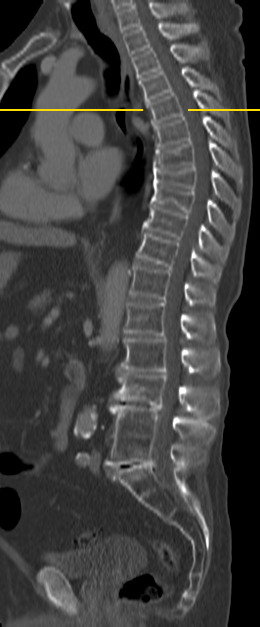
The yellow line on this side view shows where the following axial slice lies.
Level: T5.
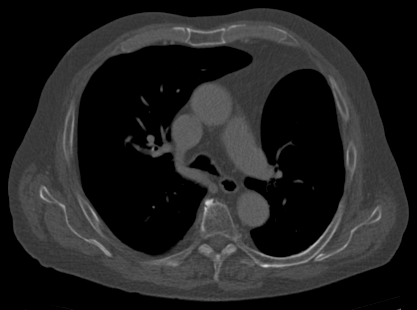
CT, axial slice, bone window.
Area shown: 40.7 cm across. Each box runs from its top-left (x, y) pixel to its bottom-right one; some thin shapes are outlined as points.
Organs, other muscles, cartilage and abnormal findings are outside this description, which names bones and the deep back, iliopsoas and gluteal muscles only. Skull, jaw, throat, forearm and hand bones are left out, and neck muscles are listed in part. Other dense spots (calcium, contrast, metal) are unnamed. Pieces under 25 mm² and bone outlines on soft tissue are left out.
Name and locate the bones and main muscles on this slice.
T5 vertebra at (200, 198) to (236, 239) and (198, 246) to (231, 279). Part of T6: (221, 245) to (236, 251) and (241, 258) to (253, 265) and (201, 245) to (211, 250). Left 4th rib at (331, 78) to (348, 120). Left 5th rib: (346, 143) to (356, 179). Left 6th rib: outline (340, 209) (341, 217) (333, 233) (321, 250) (305, 262) (266, 267) (255, 262) (238, 246) (238, 239) (246, 247) (269, 257) (301, 254) (325, 233). Right 4th rib at (63, 104) to (73, 162). The right 5th rib is at outline (78, 195) (96, 215) (99, 220) (100, 231) (107, 239) (92, 227) (81, 208). The right 6th rib is at (152, 255) to (177, 265) and (181, 246) to (193, 254). Sternum at (184, 28) to (229, 45). Left scapula at outline (377, 207) (380, 209) (378, 220) (359, 226) (343, 249) (321, 260) (315, 260) (315, 257) (321, 252) (328, 253) (340, 248) (347, 241) (351, 230) (363, 222). The right scapula is at outline (41, 186) (44, 186) (56, 200) (64, 205) (67, 221) (76, 232) (87, 239) (98, 241) (110, 254) (108, 255) (95, 244) (77, 235) (68, 226) (62, 208) (40, 196). Left deep back muscles at (223, 260) to (259, 280). The right deep back muscles are at (175, 258) to (211, 279).